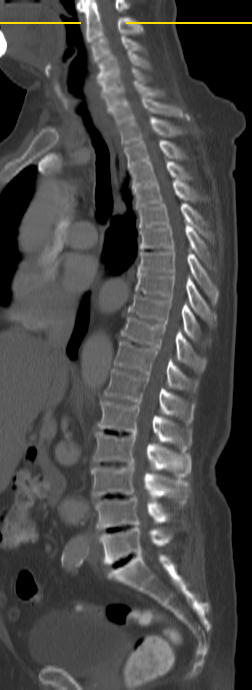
The yellow line on this side view shows where the following axial slice lies.
Level: C2.
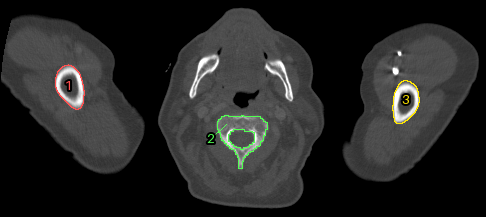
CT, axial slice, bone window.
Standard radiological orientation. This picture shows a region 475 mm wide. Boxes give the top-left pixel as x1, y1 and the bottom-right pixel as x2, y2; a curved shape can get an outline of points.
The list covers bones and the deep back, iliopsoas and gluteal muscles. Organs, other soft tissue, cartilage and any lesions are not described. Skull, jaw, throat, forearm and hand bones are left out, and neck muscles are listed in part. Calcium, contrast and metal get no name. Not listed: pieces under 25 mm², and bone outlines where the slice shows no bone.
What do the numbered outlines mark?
1: right humerus
2: C2 vertebra
3: left humerus